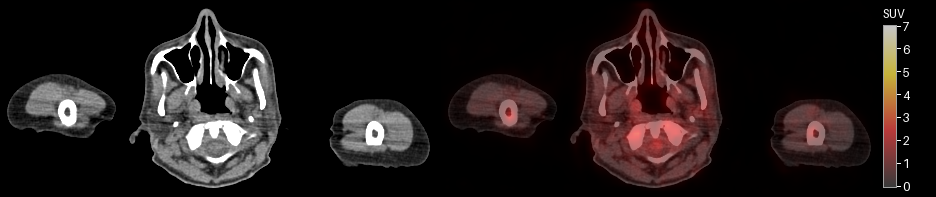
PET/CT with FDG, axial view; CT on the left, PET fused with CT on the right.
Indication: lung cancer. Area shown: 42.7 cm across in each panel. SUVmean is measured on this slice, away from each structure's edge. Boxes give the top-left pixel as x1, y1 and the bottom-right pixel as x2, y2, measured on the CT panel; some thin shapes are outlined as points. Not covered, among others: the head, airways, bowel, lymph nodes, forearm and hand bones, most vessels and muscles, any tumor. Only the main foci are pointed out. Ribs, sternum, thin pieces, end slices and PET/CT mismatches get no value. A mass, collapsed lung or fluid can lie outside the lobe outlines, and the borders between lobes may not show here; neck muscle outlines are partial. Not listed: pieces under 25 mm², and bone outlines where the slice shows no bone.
Level of the upper cervical spine.
Left humerus, x1=365 y1=121 x2=383 y2=145, SUVmean about 1.2. Right humerus, x1=58 y1=100 x2=76 y2=126, SUVmean about 1.5. Cervical vertebrae (parts of two levels): x1=205 y1=121 x2=244 y2=143 and x1=187 y1=124 x2=202 y2=148 and x1=210 y1=127 x2=218 y2=136 and x1=208 y1=154 x2=230 y2=162.